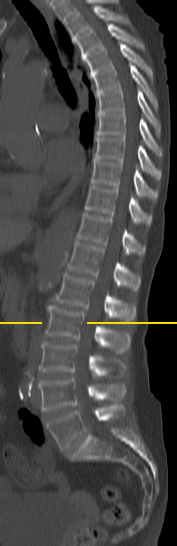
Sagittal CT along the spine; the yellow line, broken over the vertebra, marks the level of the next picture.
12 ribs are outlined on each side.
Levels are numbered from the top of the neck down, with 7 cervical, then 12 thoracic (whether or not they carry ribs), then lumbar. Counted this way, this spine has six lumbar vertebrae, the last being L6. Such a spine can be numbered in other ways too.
The slice is at L3.
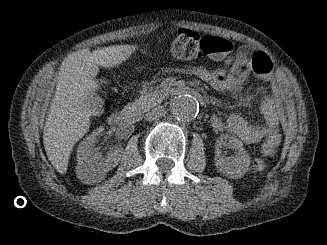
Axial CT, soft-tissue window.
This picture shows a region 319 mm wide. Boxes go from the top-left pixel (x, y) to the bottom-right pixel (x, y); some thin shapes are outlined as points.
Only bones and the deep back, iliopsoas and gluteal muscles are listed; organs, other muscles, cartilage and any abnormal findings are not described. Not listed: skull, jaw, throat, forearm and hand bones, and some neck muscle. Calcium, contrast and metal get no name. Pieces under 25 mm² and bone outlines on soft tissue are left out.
| Structure | Location |
|---|---|
| part of L2 | (150, 174) to (159, 183) and (168, 176) to (176, 183) |
| L3 vertebra | (126, 124) to (198, 183) |
| left deep back muscles | (171, 182) to (230, 218) |
| right deep back muscles | (90, 179) to (158, 215) |
| left psoas | (188, 136) to (204, 170) |
| right psoas | (120, 137) to (139, 167) |